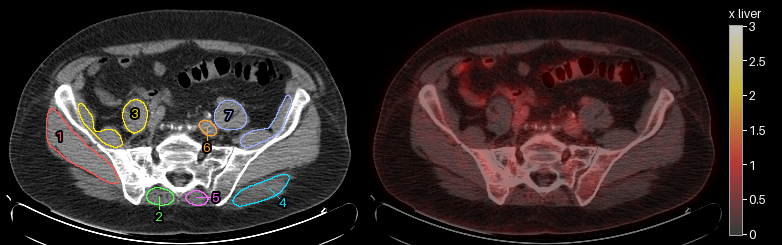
FDG PET/CT, axial slice; CT on the left, PET fused with CT on the right.
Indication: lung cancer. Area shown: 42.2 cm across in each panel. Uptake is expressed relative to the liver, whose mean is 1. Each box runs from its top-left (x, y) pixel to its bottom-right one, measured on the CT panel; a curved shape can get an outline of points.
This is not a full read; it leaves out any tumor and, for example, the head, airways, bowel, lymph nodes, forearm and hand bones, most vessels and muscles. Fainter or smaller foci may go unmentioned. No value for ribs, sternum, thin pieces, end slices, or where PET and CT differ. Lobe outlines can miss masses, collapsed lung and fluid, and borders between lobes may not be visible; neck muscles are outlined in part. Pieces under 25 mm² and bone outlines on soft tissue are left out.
Pelvic level.
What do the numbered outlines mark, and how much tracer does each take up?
1: right gluteus medius, about 0.3 x liver
2: right paraspinal muscles, about 0.3 x liver
3: right psoas and iliacus, about 0.2 x liver
4: left gluteus maximus, about 0.2 x liver
5: left paraspinal muscles, about 0.3 x liver
6: left iliac vein
7: left psoas and iliacus, about 0.2 x liver
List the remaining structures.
Left iliac artery: (217, 97) to (223, 102)
Right iliac artery: (150, 100) to (159, 111)
Right iliac vein: (148, 111) to (159, 129)
Right gluteus maximus: (70, 170) to (120, 201); about 0.2 x liver
Left gluteus medius: outline (310, 111) (315, 114) (318, 126) (316, 149) (312, 157) (244, 182) (243, 176) (252, 164) (261, 155) (289, 139); about 0.2 x liver
Left iliac bone: outline (298, 89) (304, 90) (309, 99) (302, 107) (295, 127) (251, 160) (228, 198) (217, 205) (211, 194) (214, 180) (226, 167) (234, 148) (254, 150) (277, 135) (286, 122); about 0.5 x liver
Right iliac bone: outline (62, 85) (70, 87) (77, 115) (84, 127) (105, 147) (126, 151) (128, 162) (143, 175) (146, 185) (138, 203) (135, 204) (125, 197) (122, 181) (111, 159) (73, 125) (58, 107) (55, 93); about 0.5 x liver
Sacrum: (127, 134) to (231, 195); about 0.4 x liver